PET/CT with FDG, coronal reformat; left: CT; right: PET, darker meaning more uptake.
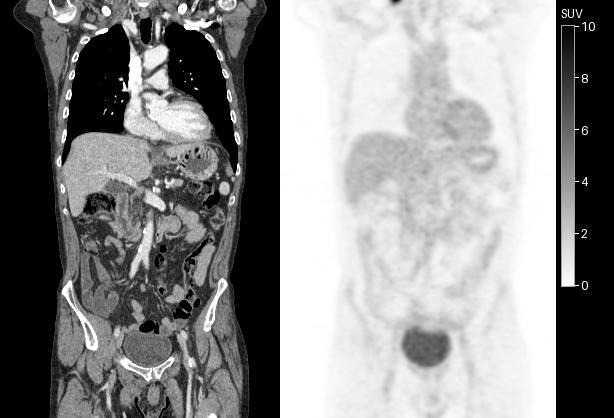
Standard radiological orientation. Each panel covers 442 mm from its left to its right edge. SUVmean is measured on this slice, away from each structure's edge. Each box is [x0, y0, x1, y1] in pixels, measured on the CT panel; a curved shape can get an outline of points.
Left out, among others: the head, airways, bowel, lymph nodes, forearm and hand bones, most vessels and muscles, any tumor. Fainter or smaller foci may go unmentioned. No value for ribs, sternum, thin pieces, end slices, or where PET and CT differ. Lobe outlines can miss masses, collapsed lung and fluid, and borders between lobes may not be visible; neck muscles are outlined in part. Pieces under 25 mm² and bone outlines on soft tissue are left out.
The plane lies in the middle of the trunk.
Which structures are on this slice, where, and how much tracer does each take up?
Urinary bladder, [123, 332, 171, 366], peak SUV 7.1 in this picture. Gallbladder at [104, 182, 115, 192]. Right kidney: [98, 214, 109, 219]. Liver [63, 139, 150, 216] and [165, 144, 194, 156]: SUVmean 2.6. The left lower lobe is at [230, 156, 235, 170]. The right lower lobe is at outline 81,122 114,124 115,126 122,126 122,129 115,132 90,130 79,133 69,142 62,162 65,139 67,138 67,126 80,124, SUVmean 0.5. Right middle lobe [67, 91, 127, 125]: SUVmean 0.6. The left upper lobe is at [164, 22, 237, 155], SUVmean 0.5. The right upper lobe is at [72, 24, 128, 95], SUVmean 0.5. Pancreas at [172, 178, 182, 186]. Spleen: [219, 182, 229, 195]. The stomach is at [159, 143, 217, 179], SUVmean 2.3. The myocardium is at outline 178,97 190,98 202,106 212,126 208,138 205,140 179,141 169,140 162,136 158,122 173,134 181,137 201,137 206,133 206,124 203,121 203,117 194,106 186,103 170,104, SUVmean 2.8. The right atrium is at [124, 99, 157, 136], SUVmean 2.4. Left ventricle, [156, 104, 205, 136], SUVmean 2.7. The right ventricle is at [153, 131, 161, 138]. Aorta, [138, 209, 153, 255] and [143, 45, 167, 68] and [143, 92, 161, 116], SUVmean 2.3. Left common iliac artery at [142, 255, 148, 269]. Left external iliac or femoral artery at [180, 330, 186, 337]. Left femoral artery at [189, 358, 193, 363]. The right common iliac artery is at [129, 254, 141, 277]. The right external iliac artery is at [114, 326, 118, 335]. Left external iliac or femoral vein at [176, 334, 188, 363]. Right external iliac or femoral vein: [116, 332, 123, 346]. The inferior vena cava is at [130, 204, 137, 215] and [134, 221, 138, 228] and [140, 141, 144, 144]. Portal and splenic vein: outline 100,171 125,175 134,181 135,185 130,185 125,181 107,176 and [165, 182, 171, 187]. Pulmonary artery [144, 68, 167, 88]: SUVmean 2.6. The left gluteus medius is at [222, 302, 228, 329]. The right gluteus medius is at [57, 304, 71, 354], SUVmean 0.7. Left gluteus minimus [215, 302, 224, 333]: SUVmean 0.8. Right gluteus minimus [70, 308, 82, 350]: SUVmean 0.9. The left iliopsoas is at [193, 302, 207, 359], SUVmean 0.8. Right iliopsoas, outline 78,304 88,312 104,319 113,334 113,346 103,352 103,374 99,382 90,380 87,376 86,368 100,361 100,340 92,325 79,310, SUVmean 1.0. Left ilium outline 221,277 226,281 226,285 216,299 210,328 204,330 203,324 206,320 206,314 213,301: SUVmean 1.3. The left pubic bone is at outline 171,356 173,358 172,363 166,366 161,372 160,376 156,378 153,368, SUVmean 1.9. Right ilium, outline 69,280 75,304 94,331 96,338 96,348 94,350 86,345 81,319 62,292, SUVmean 1.6. The right pubic bone is at outline 111,355 119,358 125,357 137,366 149,368 149,380 146,380 136,371 126,368 112,358, SUVmean 2.1. Left clavicle at [178, 4, 185, 13]. Right clavicle: [102, 6, 109, 15]. The left femur is at [208, 412, 216, 417]. The left humerus is at [219, 0, 235, 9], SUVmean 0.9. Right humerus [49, 0, 75, 22]: SUVmean 1.3. Vertebra: [139, 2, 147, 5]. Right ribs: [95, 28, 106, 33] and [79, 36, 89, 42] and [72, 51, 78, 61] and [69, 69, 74, 78] and [65, 89, 70, 98] and [63, 107, 67, 117] and [62, 129, 66, 141] and [57, 156, 59, 165] and [60, 184, 64, 191] and [64, 208, 66, 213]. Left ribs: [185, 26, 198, 29] and [206, 34, 213, 41] and [216, 49, 221, 59] and [222, 68, 227, 76] and [226, 89, 231, 100] and [230, 109, 235, 121] and [234, 132, 239, 143] and [236, 164, 239, 173] and [229, 196, 233, 203].
There is a focus of increased uptake in the lower neck, right of the midline (peak SUV 9.2 in this picture), at [109, 0, 121, 4].